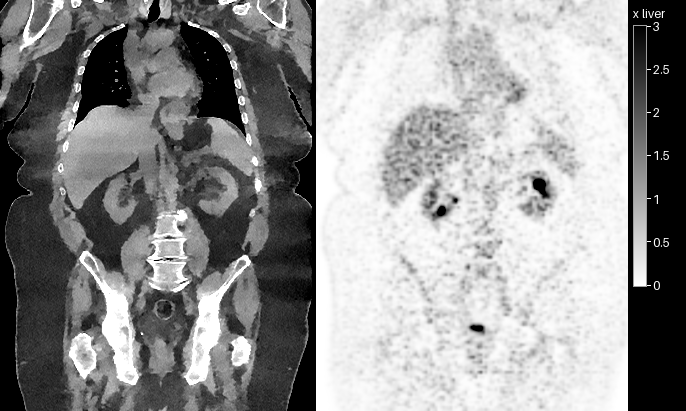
PET/CT with FDG, coronal view; left: CT; right: PET, darker meaning more uptake.
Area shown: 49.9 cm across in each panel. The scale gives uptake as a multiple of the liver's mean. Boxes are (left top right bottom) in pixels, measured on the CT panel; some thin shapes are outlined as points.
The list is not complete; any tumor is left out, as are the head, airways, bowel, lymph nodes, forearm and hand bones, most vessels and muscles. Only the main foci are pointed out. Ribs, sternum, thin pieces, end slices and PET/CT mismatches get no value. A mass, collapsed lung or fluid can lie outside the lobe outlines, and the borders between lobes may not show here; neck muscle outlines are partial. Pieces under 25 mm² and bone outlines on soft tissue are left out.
The plane lies in the middle of the trunk.
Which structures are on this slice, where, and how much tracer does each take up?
| Structure | Location | Uptake |
|---|---|---|
| left adrenal | (182 154 197 166) | - |
| left kidney | (196 165 237 213) | about 1.6 x liver |
| right kidney | (103 172 134 223) | about 1.7 x liver |
| liver | (63 105 144 208) and (149 127 160 143) | here 1.0 times the whole liver's mean |
| lower lobe of the left lung | (197 100 244 133) | about 0.2 x liver |
| lower lobe of the right lung | outline 104,97 125,97 128,103 125,105 96,104 75,123 79,107 | - |
| middle lobe of the right lung | (79 71 130 106) | about 0.2 x liver |
| upper lobe of the left lung | (180 22 237 108) | about 0.2 x liver outside the focus |
| upper lobe of the right lung | (83 26 126 78) | about 0.1 x liver |
| spleen | (207 117 251 174) | about 0.7 x liver |
| stomach with its contents | (170 125 182 138) | - |
| left lobe of the thyroid | (161 1 170 18) | - |
| right lobe of the thyroid | (138 0 146 15) | - |
| heart muscle | (190 79 199 94) | up to 2.0 x liver |
| left atrium | (148 66 190 96) | about 0.7 x liver |
| right atrium | (139 91 155 103) | - |
| aorta | (144 30 173 48) and (165 171 177 208) | about 0.7 x liver |
| right iliac vein | (143 282 145 286) | - |
| IVC | (135 97 158 191) | about 0.7 x liver |
| pulmonary artery | (147 47 176 70) | about 0.8 x liver |
| left gluteus maximus | (225 382 236 404) | about 0.2 x liver |
| left gluteus medius | (232 267 256 333) | about 0.2 x liver |
| right gluteus medius | (68 266 90 335) | about 0.2 x liver |
| left gluteus minimus | (221 294 231 325) | - |
| right gluteus minimus | (85 277 105 331) | about 0.2 x liver |
| left psoas muscle | (185 214 206 274) | about 0.2 x liver |
| left iliopsoas muscle | (199 262 232 296) | about 0.2 x liver |
| right iliopsoas muscle | (98 227 149 296) | about 0.3 x liver |
| left iliac bone, acetabulum and ischium | outline 241,255 247,255 249,264 234,277 218,302 217,319 219,331 215,343 207,352 209,361 207,362 205,378 189,384 184,375 192,364 194,331 199,318 199,301 203,296 209,295 224,283 234,269 236,259 | about 0.4 x liver |
| right iliac bone, acetabulum and ischium | outline 84,250 89,251 92,255 106,284 119,295 125,297 125,313 131,340 131,361 137,375 137,379 132,384 117,376 117,369 113,359 115,352 108,343 102,329 102,322 107,314 107,300 93,274 79,259 81,252 | about 0.4 x liver |
| sacrum | (151 284 183 290) | - |
| left clavicle | (220 0 237 3) | - |
| left femur | (232 337 249 365) | about 0.2 x liver |
| right femur | (68 334 95 378) | about 0.3 x liver |
| left humerus | (257 0 286 26) | about 0.3 x liver |
| right humerus | (23 0 62 45) | about 0.4 x liver |
| left scapula | (233 0 251 14) | about 0.6 x liver |
| right scapula | (71 0 79 5) | - |
| vertebrae (parts of three levels) | (152 214 181 235) and (149 237 186 258) and (147 259 185 281) | about 0.7 x liver |
| right ribs | (112 24 123 30) and (94 35 103 41) and (83 50 90 56) and (77 66 84 74) and (75 84 79 91) and (73 101 78 111) and (68 119 74 130) and (63 141 67 151) and (58 164 62 171) and (60 187 64 194) | - |
| left ribs | (188 21 198 26) and (208 31 218 36) and (223 44 229 51) and (230 61 236 68) and (235 79 240 86) and (238 95 243 105) and (241 112 246 123) and (247 134 250 145) and (252 156 257 165) and (255 179 260 190) and (249 209 254 215) | - |
Increased uptake in or close to the left kidney lies at (216 177 232 198); peak above the display maximum of 3 x liver. Increased uptake in or close to the right kidney lies at (114 192 118 196), (116 205 131 216) and (136 197 140 203); highest among them: peak above the display maximum of 3 x liver.
A focus of increased uptake lies at the edge of the upper lobe of the left lung, at (199 94 204 100); up to 2.1 x liver.
There is also increased uptake at (154 325 167 331) (peak above the display maximum of 3 x liver).